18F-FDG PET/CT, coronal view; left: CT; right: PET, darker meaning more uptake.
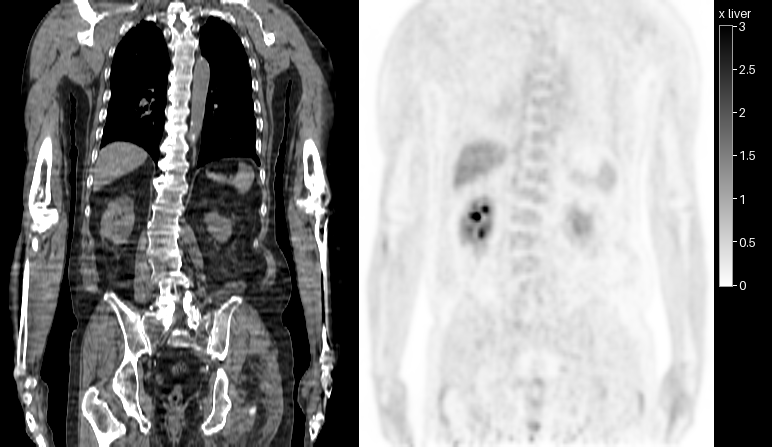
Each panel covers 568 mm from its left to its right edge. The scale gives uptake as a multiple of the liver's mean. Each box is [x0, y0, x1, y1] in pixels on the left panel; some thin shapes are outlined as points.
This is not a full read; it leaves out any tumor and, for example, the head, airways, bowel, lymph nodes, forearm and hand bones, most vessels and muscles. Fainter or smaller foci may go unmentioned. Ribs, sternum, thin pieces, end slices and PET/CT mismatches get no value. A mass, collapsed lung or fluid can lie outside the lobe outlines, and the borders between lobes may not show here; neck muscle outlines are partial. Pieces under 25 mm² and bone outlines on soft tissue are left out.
The plane lies in the back part of the trunk.
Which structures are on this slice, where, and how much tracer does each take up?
The left kidney is at [205, 209, 232, 243], mean uptake 1.1 times the liver's. Right kidney, [100, 197, 134, 243], mean uptake 1.5 times the liver's. The liver is at [93, 144, 146, 190], here 1.0 times the whole liver's mean. Left lower lobe, [198, 47, 258, 165], mean uptake 0.3 times the liver's. Right lower lobe, [101, 66, 168, 162], mean uptake 0.4 times the liver's. Right middle lobe: [111, 94, 122, 99]. Left upper lobe [200, 16, 249, 74]: mean uptake 0.3 times the liver's. The right upper lobe is at [110, 19, 168, 93], mean uptake 0.3 times the liver's. Spleen [207, 163, 254, 193]: mean uptake 0.6 times the liver's. The aorta is at [187, 56, 209, 143], mean uptake 0.6 times the liver's. Left deep back muscles: [184, 0, 199, 5]. Right deep back muscles: [152, 0, 168, 12]. Left gluteus maximus, [260, 359, 280, 433], mean uptake 0.3 times the liver's. Left gluteus medius, [232, 306, 263, 368], mean uptake 0.2 times the liver's. Right gluteus medius, [82, 303, 114, 390], mean uptake 0.3 times the liver's. The right gluteus minimus is at [104, 372, 112, 383] and [119, 347, 121, 355]. Left psoas [183, 228, 202, 274]: mean uptake 0.3 times the liver's. Right psoas [135, 234, 153, 299]: mean uptake 0.3 times the liver's. Left ilium [209, 297, 241, 358]: mean uptake 0.3 times the liver's. Left hip bone, [202, 369, 231, 433], mean uptake 0.2 times the liver's. The right ilium, acetabulum and ischium are at outline 104,294 114,294 117,300 120,300 127,309 130,309 131,313 138,313 139,316 146,352 141,352 136,359 137,396 141,415 150,422 148,430 140,430 137,419 133,415 127,415 126,409 113,387 115,372 120,368 125,355 125,341 114,309 104,299, mean uptake 0.3 times the liver's. Sacrum [168, 316, 210, 352] and [141, 313, 171, 349]: mean uptake 0.4 times the liver's. Left femur: [250, 406, 255, 415]. Right femur [81, 388, 125, 446]: mean uptake 0.2 times the liver's. Left humerus [299, 138, 327, 208]: mean uptake 0.2 times the liver's. The right humerus is at [29, 134, 57, 224], mean uptake 0.2 times the liver's. The left scapula is at outline 226,0 257,0 256,12 258,18 264,30 272,31 274,34 273,43 267,46 261,25 249,8 246,8 245,5 238,5 237,2 226,2, mean uptake 0.3 times the liver's. Right scapula [75, 0, 109, 46] and [116, 6, 134, 12]: mean uptake 0.3 times the liver's. The vertebrae (parts of 17 levels) are at [167, 0, 185, 15] and [180, 6, 200, 21] and [154, 13, 174, 24] and [170, 22, 194, 46] and [174, 44, 194, 62] and [171, 59, 192, 77] and [169, 78, 191, 93] and [170, 94, 188, 108] and [168, 109, 187, 127] and [163, 128, 185, 146] and [162, 147, 186, 165] and [161, 166, 186, 187] and [156, 184, 185, 208] and [148, 206, 180, 230] and [147, 231, 177, 252] and [149, 256, 180, 280] and [159, 275, 191, 296] and [184, 291, 197, 318] and [159, 297, 162, 299] and [150, 297, 175, 315], mean uptake 0.6 times the liver's. Right ribs: [147, 16, 155, 21] and [120, 22, 131, 33] and [164, 28, 169, 37] and [109, 47, 114, 55] and [105, 69, 109, 77] and [104, 91, 109, 102] and [99, 109, 105, 121] and [96, 128, 102, 140] and [92, 150, 97, 162] and [87, 175, 91, 187] and [86, 206, 88, 215]. Left ribs: outline 202,9 214,9 215,13 228,13 228,15 232,16 234,19 234,24 233,21 226,21 226,19 221,18 220,15 201,15 and [193, 25, 198, 30] and [242, 38, 248, 46] and [196, 41, 197, 46] and [249, 59, 255, 68] and [252, 78, 257, 90] and [254, 100, 259, 112] and [257, 119, 262, 130] and [256, 141, 260, 152] and [260, 169, 264, 180] and [262, 203, 265, 215] and [254, 241, 257, 246].
On PET there is increased uptake at [111, 213, 121, 221], [120, 228, 125, 237] and [122, 206, 129, 212], in or next to the right kidney (brightest of these: peak above 3 times the liver's mean, the top of the scale).